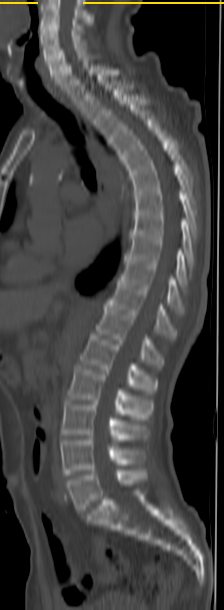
The yellow line on this side view shows where the following axial slice lies.
The line crosses the C2 vertebral body.
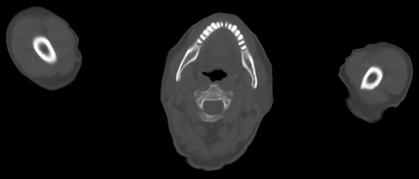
CT, axial slice, bone window.
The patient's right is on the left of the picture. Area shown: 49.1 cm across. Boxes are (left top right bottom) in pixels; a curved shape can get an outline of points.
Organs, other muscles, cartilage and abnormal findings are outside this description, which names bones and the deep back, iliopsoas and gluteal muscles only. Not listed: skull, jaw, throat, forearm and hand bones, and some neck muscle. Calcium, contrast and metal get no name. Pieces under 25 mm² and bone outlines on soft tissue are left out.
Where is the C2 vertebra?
At (194 85 232 108) and (209 115 218 121).
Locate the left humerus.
At (360 65 382 90).
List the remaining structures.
Part of C1: (199 113 210 121)
Right humerus: (32 35 56 64)